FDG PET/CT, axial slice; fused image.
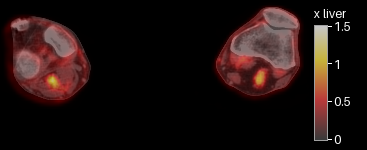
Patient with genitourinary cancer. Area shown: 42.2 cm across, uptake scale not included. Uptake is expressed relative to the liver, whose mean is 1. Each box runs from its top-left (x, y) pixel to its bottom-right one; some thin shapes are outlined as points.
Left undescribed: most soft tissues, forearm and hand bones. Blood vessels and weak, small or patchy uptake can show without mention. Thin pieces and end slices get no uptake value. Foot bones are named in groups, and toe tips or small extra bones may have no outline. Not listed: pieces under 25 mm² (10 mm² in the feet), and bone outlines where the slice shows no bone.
At or near the knees.
Structures:
- Left femur: (231, 22) to (294, 70); mean uptake 0.1 times the liver's
- Right femur: (43, 25) to (75, 57) and (16, 49) to (41, 78); mean uptake 0.1 times the liver's
- Left patella: (263, 8) to (297, 28); mean uptake 0.1 times the liver's
- Right patella: (13, 20) to (28, 29)